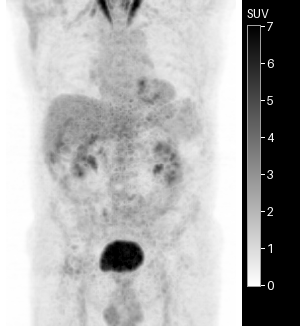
FDG PET of the trunk, maximum intensity projection, anterior view, shoulders to thighs, in inverted gray scale.
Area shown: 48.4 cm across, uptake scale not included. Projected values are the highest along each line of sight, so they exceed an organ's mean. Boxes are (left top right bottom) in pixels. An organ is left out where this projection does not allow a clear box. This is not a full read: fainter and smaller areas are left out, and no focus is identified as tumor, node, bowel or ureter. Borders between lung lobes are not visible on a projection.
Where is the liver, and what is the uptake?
At (42 92 146 173); projected value about SUV 2.7.
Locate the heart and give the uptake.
At (96 71 177 111); peak SUV 4.8 in this picture.
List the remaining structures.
Right kidney: (67 130 105 180); peak SUV 4.9 in this picture
Urinary bladder: (99 239 144 282); peak over SUV 7, where the scale ends
Left kidney: (147 139 185 188); peak SUV 5.1 in this picture
There is a focus of increased uptake in the lower neck, left of the midline (peak over SUV 7, where the scale ends), at (126 0 143 26). A focus of increased uptake lies in the lower neck, right of the midline, at (95 0 113 24); peak over SUV 7, where the scale ends. Focal uptake in the lower neck, left of the midline, at (119 0 130 14): peak SUV 5.0 in this picture. There is a focus of increased uptake in the lower neck, right of the midline (peak SUV 3.8 in this picture), at (90 8 96 15).